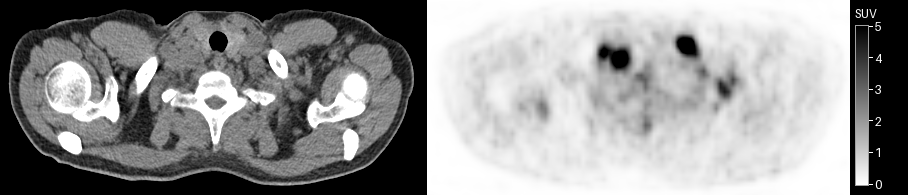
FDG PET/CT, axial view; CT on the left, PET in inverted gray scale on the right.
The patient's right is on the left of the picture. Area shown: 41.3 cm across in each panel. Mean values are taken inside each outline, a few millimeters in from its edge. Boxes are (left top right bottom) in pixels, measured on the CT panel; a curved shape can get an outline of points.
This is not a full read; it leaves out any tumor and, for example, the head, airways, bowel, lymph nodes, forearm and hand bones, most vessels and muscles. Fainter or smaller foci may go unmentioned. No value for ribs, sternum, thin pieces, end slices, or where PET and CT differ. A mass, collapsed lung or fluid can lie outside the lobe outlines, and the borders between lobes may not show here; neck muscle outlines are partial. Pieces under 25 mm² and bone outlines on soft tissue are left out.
Level of the lower cervical spine.
| Structure | Location | Uptake |
|---|---|---|
| left thyroid lobe | (221 26 243 57) | SUVmean about 1.3 |
| right thyroid lobe | (194 26 220 50) | - |
| left deep back muscles (part) | (223 115 250 150) | SUVmean about 0.8 |
| right deep back muscles (part) | (175 112 207 145) | SUVmean about 1.1 |
| left clavicle | (268 49 287 80) | - |
| right clavicle | (135 56 157 94) | SUVmean about 1.0 |
| left humerus | (338 71 368 101) | - |
| right humerus | (45 61 91 115) | SUVmean about 0.6 |
| left scapula | (307 93 366 159) | SUVmean about 1.0 |
| right scapula | (72 79 119 121) and (57 131 81 153) | SUVmean about 1.2 |
| vertebrae (parts of two levels) | (198 71 229 84) and outline 226,85 231,85 236,96 248,100 254,107 244,105 230,113 220,125 219,138 213,144 209,123 197,108 172,107 170,102 177,94 196,93 198,86 212,89 | SUVmean about 1.7 |
| right rib | (162 89 178 100) | - |
| left rib | (244 90 273 103) | - |
A focus of increased uptake lies in the lower neck, left of the midline, next to the left clavicle, at (248 35 270 58); peak over SUV 5, where the scale ends. Focal uptake in the lower neck, right of the midline, in front of the spine, at (170 43 203 71): peak over SUV 5, where the scale ends. There is a focus of increased uptake in the lower neck, far left of the midline (peak SUV 4.5 in this picture), at (290 75 308 97).